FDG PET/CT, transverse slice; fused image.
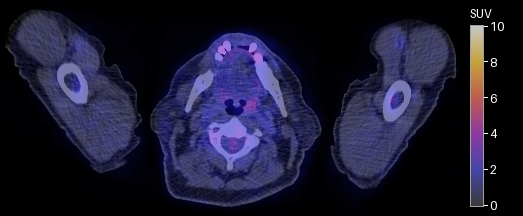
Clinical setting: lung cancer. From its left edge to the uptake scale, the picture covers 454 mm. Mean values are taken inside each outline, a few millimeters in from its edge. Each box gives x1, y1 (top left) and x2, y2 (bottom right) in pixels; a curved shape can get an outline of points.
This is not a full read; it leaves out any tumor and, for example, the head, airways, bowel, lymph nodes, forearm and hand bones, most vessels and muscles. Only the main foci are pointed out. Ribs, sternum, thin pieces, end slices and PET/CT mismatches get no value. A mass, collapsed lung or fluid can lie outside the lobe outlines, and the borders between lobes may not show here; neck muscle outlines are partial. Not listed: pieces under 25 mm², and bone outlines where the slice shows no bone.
Level of the upper cervical spine.
| Structure | Location | Uptake |
|---|---|---|
| left humerus | x1=383 y1=79 x2=410 y2=120 | SUVmean about 1.7 |
| right humerus | x1=57 y1=62 x2=87 y2=102 | SUVmean about 1.4 |
| cervical vertebra | outline 234,117 245,127 246,136 254,136 255,130 259,130 260,135 254,136 257,144 237,156 228,169 228,160 211,142 209,127 214,122 227,123 | SUVmean about 2.3 |
There is a focus of increased uptake at the level of the upper neck, left of the midline, in front of the spine (peak SUV 3.8 in this picture), at x1=247 y1=101 x2=255 y2=108.